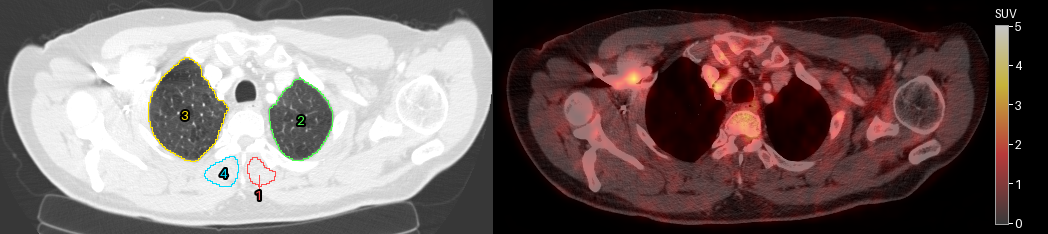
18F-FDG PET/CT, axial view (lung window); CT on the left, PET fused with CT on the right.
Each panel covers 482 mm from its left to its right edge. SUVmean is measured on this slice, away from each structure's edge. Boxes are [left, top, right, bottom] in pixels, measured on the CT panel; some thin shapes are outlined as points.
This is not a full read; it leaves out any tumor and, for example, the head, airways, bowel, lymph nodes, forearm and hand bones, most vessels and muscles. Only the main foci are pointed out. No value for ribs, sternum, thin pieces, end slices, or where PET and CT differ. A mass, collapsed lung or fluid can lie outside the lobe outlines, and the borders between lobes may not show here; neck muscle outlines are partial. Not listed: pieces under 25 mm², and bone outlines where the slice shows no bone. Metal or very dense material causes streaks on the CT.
The slice passes through the chest.
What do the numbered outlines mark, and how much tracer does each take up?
1: left deep back muscles, SUVmean 0.7
2: left upper lobe, SUVmean 0.4
3: right upper lobe, SUVmean 0.4
4: right deep back muscles, SUVmean 0.6
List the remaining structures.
Left clavicle: [266, 46, 291, 66]; SUVmean 1.4
Right clavicle: [215, 44, 231, 63]
Left humerus: [396, 75, 447, 128]; SUVmean 0.3
Right humerus: [66, 92, 98, 128]; SUVmean 0.6
Left scapula: [370, 116, 405, 139] and [412, 139, 443, 164] and [402, 120, 440, 138]; SUVmean 0.9
Right scapula: outline 99,113 107,134 123,151 135,155 147,168 142,169 105,151 97,163 103,183 103,188 97,191 85,165 92,143 78,136 76,129 89,124; SUVmean 0.9
Sternum: [218, 32, 275, 54]
Vertebrae (parts of two levels): [229, 111, 263, 135] and [216, 136, 240, 158] and [247, 139, 261, 150] and [259, 148, 275, 167]; SUVmean 2.3
Right ribs: [145, 72, 160, 86] and [139, 124, 168, 156] and [216, 130, 228, 147]
Left ribs: [298, 62, 323, 87] and [333, 111, 348, 136] and outline 263,137 290,161 317,162 317,164 304,170 292,170 281,166 265,146